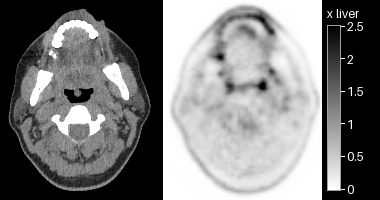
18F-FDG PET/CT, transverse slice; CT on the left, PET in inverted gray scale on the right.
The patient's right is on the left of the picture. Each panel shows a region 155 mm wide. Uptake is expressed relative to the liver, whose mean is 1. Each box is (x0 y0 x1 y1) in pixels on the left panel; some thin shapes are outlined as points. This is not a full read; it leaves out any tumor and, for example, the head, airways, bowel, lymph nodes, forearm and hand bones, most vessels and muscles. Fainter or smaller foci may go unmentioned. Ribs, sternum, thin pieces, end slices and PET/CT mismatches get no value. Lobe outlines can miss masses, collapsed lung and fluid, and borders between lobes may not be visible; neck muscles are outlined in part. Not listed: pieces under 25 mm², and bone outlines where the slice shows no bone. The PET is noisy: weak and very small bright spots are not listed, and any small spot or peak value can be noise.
Level of the upper cervical spine.
| Structure | Location | Uptake |
|---|---|---|
| cervical vertebra | (53 106 104 133) | mean uptake 0.7 times the liver's |
Focal uptake at the level of the upper neck, left of the midline, in front of the spine, at (90 79 104 91): peak above 2.5 times the liver's mean, the top of the scale. A focus of increased uptake lies at the level of the upper neck, over 4 cm in front of the spine, at (64 11 110 34); peak above 2.5 times the liver's mean, the top of the scale. Focal uptake at the level of the upper neck, right of the midline, in front of the spine, at (63 81 71 92): peak uptake 2.1 times the liver's mean.